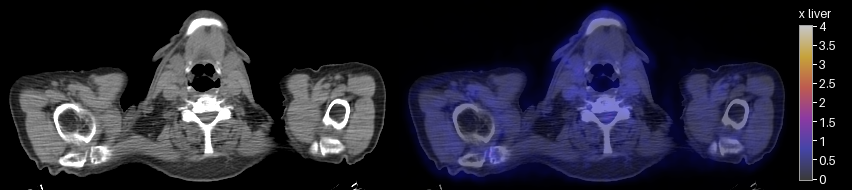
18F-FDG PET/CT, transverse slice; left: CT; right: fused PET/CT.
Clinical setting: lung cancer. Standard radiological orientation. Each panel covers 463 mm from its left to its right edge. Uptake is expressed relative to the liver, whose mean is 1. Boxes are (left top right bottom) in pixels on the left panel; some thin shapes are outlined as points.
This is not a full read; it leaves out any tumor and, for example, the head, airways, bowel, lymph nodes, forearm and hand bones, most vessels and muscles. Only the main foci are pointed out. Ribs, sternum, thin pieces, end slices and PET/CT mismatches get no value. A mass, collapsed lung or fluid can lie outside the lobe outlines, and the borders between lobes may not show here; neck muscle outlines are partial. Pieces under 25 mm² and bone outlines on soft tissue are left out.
Level of the lower cervical spine.
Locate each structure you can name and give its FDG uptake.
Anatomy and uptake:
- Left deep back muscles (part): (214 129 234 149); mean uptake 0.5 times the liver's
- Right deep back muscles (part): (174 129 199 151); mean uptake 0.4 times the liver's
- Right clavicle: (90 146 107 162)
- Left humerus: (324 98 349 128); mean uptake 0.2 times the liver's
- Right humerus: (54 104 94 145); mean uptake 0.2 times the liver's
- Left scapula: (320 137 340 152)
- Right scapula: (60 146 87 165); mean uptake 0.2 times the liver's
- Cervical vertebrae (parts of two levels): outline 202,97 208,97 212,99 214,98 217,101 223,100 223,101 228,106 231,107 231,108 228,110 229,112 229,117 228,118 223,118 218,120 214,124 208,133 206,133 202,127 200,126 196,121 192,119 187,121 184,119 191,118 196,120 202,125 209,125 211,123 215,122 221,116 227,114 228,113 227,111 222,109 221,110 214,109 213,110 207,110 202,112 195,112 193,111 193,105 192,104 186,108 180,108 178,109 178,108 180,107 184,107 187,105 187,102 185,100 194,103 and (180 109 199 121) and (214 111 227 121) and (205 134 212 152)